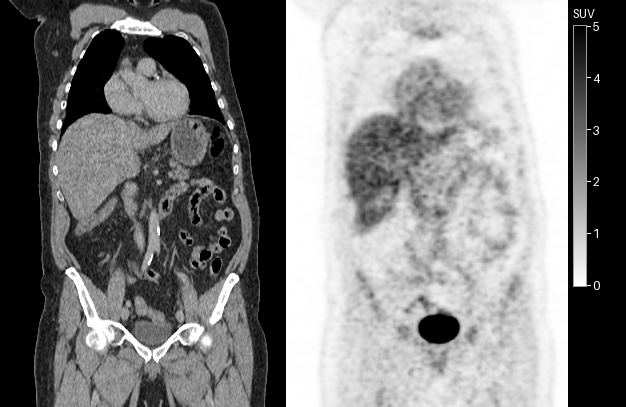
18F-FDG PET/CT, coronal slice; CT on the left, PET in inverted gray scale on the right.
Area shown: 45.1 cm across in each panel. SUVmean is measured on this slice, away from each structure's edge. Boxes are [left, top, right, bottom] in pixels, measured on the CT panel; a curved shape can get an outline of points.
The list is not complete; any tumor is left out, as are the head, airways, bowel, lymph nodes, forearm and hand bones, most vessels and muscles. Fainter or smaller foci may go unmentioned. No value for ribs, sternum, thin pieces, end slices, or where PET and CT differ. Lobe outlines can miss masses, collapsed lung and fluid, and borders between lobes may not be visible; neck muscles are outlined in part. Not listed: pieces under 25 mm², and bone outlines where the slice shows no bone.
The plane lies in the middle of the trunk.
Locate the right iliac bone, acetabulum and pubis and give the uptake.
Outline 71,266 77,272 92,302 92,307 98,320 113,321 124,326 134,338 149,349 149,359 146,361 129,340 124,340 120,344 112,344 95,327 88,325 81,300 79,299 78,289 73,279 65,273 65,270; mean SUV 1.7.
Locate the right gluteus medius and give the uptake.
At [59, 289, 68, 323]; mean SUV 1.1.
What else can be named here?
Left gluteus minimus: [225, 289, 236, 322]; mean SUV 1.2
Left gluteus medius: [236, 309, 241, 318]
Left ribs: [175, 32, 186, 38] and [192, 47, 198, 55] and [203, 64, 207, 72] and [211, 83, 214, 91] and [218, 99, 222, 108] and [227, 120, 232, 128] and [234, 144, 236, 153] and [234, 167, 237, 173]
Right iliac vein: [121, 308, 128, 320]; mean SUV 1.6
IVC: [134, 223, 142, 247] and [126, 184, 136, 194] and [129, 122, 135, 127]
Aorta: [148, 210, 158, 247] and [121, 69, 146, 91] and [123, 60, 127, 65]; mean SUV 2.0
Right gluteus minimus: [68, 279, 80, 323]; mean SUV 1.1
Right atrium: [103, 73, 141, 117]; mean SUV 2.1
Upper lobe of the right lung: [72, 30, 124, 83]; mean SUV 0.5
Left iliac bone: outline 229,274 235,274 237,280 233,283 222,306 221,316 218,320 210,322; mean SUV 1.8
Middle lobe of the right lung: [67, 77, 109, 113]; mean SUV 0.6
Bladder: [134, 321, 170, 344]; peak above the display maximum of SUV 5
Liver: [57, 113, 175, 218]; mean SUV 3.0
Lower lobe of the left lung: [190, 99, 223, 123]; mean SUV 0.4
Portal or splenic vein: [167, 173, 172, 177]
Right common iliac artery: [142, 248, 153, 269]; mean SUV 2.0
Sternum: [124, 17, 159, 35]
Left iliopsoas muscle: [183, 278, 224, 322] and [208, 341, 225, 374]; mean SUV 0.9
Left femur: [201, 334, 211, 346]
Right iliac artery: [126, 300, 129, 305]
Left iliac vein: [175, 309, 184, 322]
Upper lobe of the left lung: [143, 36, 213, 110]; mean SUV 0.5
Left pelvic bone: outline 189,323 198,324 200,328 198,337 189,344 173,340 158,358 158,361 154,361 153,349 170,338 180,326; mean SUV 1.8
Right femur: [85, 328, 106, 350]; mean SUV 0.8
Stomach with its contents: [171, 118, 208, 166]; mean SUV 1.3
Lower lobe of the right lung: outline 84,109 92,112 83,113 80,117 77,117 74,121 69,123 62,132 67,113 70,111 83,111
Right ribs: [92, 32, 98, 37] and [81, 51, 84, 57] and [71, 66, 76, 74] and [65, 83, 70, 91] and [60, 101, 66, 110] and [57, 120, 61, 128] and [52, 141, 56, 151] and [53, 167, 56, 175] and [57, 191, 62, 200]
Heart muscle: outline 159,77 174,77 184,84 188,90 188,108 186,112 172,121 154,121 148,117 143,106 142,99 154,113 163,114 164,116 177,113 182,108 183,96 177,85 170,82 161,83 160,85 152,85 150,83 153,79 158,79; mean SUV 1.7
Right iliopsoas muscle: [82, 274, 123, 320] and [79, 351, 98, 374]; mean SUV 1.0
Left ventricle: [140, 83, 182, 115]; mean SUV 2.4
Left iliac artery: [178, 272, 186, 284] and [179, 302, 183, 308]
Pancreas: [171, 161, 188, 179]; mean SUV 1.9
Pulmonary artery: [137, 58, 155, 74]; mean SUV 1.9
On PET there is increased uptake at [132, 313, 172, 342], in or next to the bladder (peak above the display maximum of SUV 5).